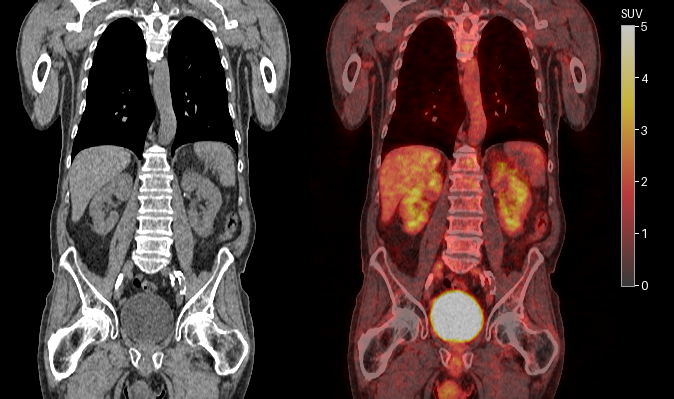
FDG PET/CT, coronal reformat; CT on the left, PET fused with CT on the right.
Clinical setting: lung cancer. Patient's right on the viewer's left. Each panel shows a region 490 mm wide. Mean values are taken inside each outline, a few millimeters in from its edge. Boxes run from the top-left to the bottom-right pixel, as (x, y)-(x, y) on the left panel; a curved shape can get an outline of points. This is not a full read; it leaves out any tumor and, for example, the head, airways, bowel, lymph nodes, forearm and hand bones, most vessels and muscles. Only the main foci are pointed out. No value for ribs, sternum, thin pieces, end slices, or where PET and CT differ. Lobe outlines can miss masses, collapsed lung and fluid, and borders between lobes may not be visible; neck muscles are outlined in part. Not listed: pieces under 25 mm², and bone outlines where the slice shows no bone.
The plane lies in the back part of the trunk.
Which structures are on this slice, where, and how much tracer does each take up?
Bladder (121, 298)-(172, 340): peak above the display maximum of SUV 5. Left kidney, (181, 172)-(220, 235), mean SUV 2.5. Right kidney, (89, 172)-(131, 235), mean SUV 2.7. The liver is at (69, 144)-(129, 222), mean SUV 2.3. Lower lobe of the left lung, (168, 26)-(236, 153), mean SUV 0.4. The lower lobe of the right lung is at (71, 60)-(154, 158), mean SUV 0.5. Upper lobe of the left lung at outline (186, 17) (195, 19) (206, 26) (214, 41) (217, 53) (196, 38) (193, 38) (188, 33) (185, 25) (176, 25). Upper lobe of the right lung (87, 19)-(145, 85): mean SUV 0.4. Spleen (193, 140)-(234, 184): mean SUV 1.4. Aorta (153, 58)-(175, 145): mean SUV 1.8. The left iliac artery is at (173, 270)-(185, 293). Right iliac artery at (115, 273)-(123, 289). Left external iliac vein at (176, 292)-(182, 304). Left iliac vein at (160, 266)-(168, 274). Right iliac vein, (123, 259)-(132, 274) and (113, 287)-(121, 301), mean SUV 2.1. Left paraspinal muscles, (158, 0)-(177, 12), mean SUV 0.7. The right paraspinal muscles are at (132, 0)-(151, 12), mean SUV 1.0. Left gluteus medius, (225, 268)-(239, 323), mean SUV 0.7. Right gluteus medius, (51, 272)-(65, 325), mean SUV 0.7. Left gluteus minimus (215, 281)-(229, 325): mean SUV 0.8. Right gluteus minimus (64, 275)-(78, 321): mean SUV 0.7. Left iliopsoas muscle outline (174, 180) (191, 236) (190, 271) (197, 275) (207, 270) (215, 260) (213, 274) (203, 286) (189, 297) (186, 295) (185, 277) (176, 254) (176, 230) (174, 229) (174, 214) (176, 210) (172, 203) (174, 196) (172, 184): mean SUV 0.8. The right iliopsoas muscle is at outline (135, 180) (138, 184) (135, 191) (137, 207) (131, 239) (123, 261) (112, 281) (109, 295) (107, 299) (104, 299) (82, 274) (80, 264) (83, 264) (89, 272) (96, 275) (104, 275) (107, 271) (113, 232) (127, 205), mean SUV 0.7. Left iliac bone and acetabulum, outline (222, 247) (227, 247) (232, 255) (232, 261) (222, 273) (215, 287) (211, 302) (212, 317) (210, 319) (194, 319) (186, 327) (181, 328) (180, 336) (176, 340) (177, 318) (186, 303) (216, 271) (219, 251), mean SUV 0.8. The left pubis is at (152, 350)-(162, 368), mean SUV 1.1. Right iliac bone and acetabulum, outline (68, 247) (73, 247) (74, 249) (76, 263) (81, 274) (114, 309) (117, 320) (117, 332) (114, 338) (111, 336) (111, 328) (108, 327) (107, 329) (101, 319) (82, 314) (82, 300) (80, 299) (78, 287) (71, 273) (60, 265) (60, 259), mean SUV 0.7. Right pubis, (129, 347)-(140, 366), mean SUV 1.2. The sacrum is at (135, 255)-(168, 274), mean SUV 1.6. The left femur is at (185, 317)-(247, 374), mean SUV 0.5. Right femur, (48, 313)-(108, 379), mean SUV 0.5. Left humerus (260, 58)-(275, 93): mean SUV 0.6. The right humerus is at (32, 52)-(50, 93), mean SUV 0.6. Left scapula outline (208, 0) (217, 0) (222, 7) (223, 14) (227, 20) (231, 21) (234, 19) (236, 21) (235, 27) (226, 29) (224, 17) (220, 9): mean SUV 0.9. Right scapula outline (70, 0) (104, 1) (96, 3) (84, 13) (79, 31) (74, 31) (73, 29) (70, 31) (67, 29) (66, 24) (79, 20) (79, 11): mean SUV 0.8. Vertebrae (parts of 11 levels), (153, 4)-(157, 10) and (134, 7)-(177, 20) and (146, 21)-(168, 40) and (145, 39)-(165, 55) and (146, 56)-(157, 61) and (149, 146)-(162, 149) and (141, 154)-(168, 169) and (140, 174)-(171, 190) and (138, 195)-(172, 213) and (136, 215)-(172, 235) and (135, 236)-(172, 256), mean SUV 1.7. Right ribs: (106, 9)-(131, 20) and (139, 22)-(145, 31) and (94, 24)-(104, 36) and (89, 41)-(95, 51) and (84, 58)-(91, 70) and (82, 79)-(86, 89) and (79, 101)-(84, 113) and (71, 126)-(76, 138) and (66, 155)-(69, 166) and (65, 193)-(67, 201). The left ribs are at (168, 21)-(175, 29) and (204, 21)-(215, 31) and (216, 39)-(221, 50) and (221, 58)-(227, 68) and (226, 79)-(230, 91) and (228, 105)-(234, 119) and (235, 131)-(239, 143) and (238, 161)-(242, 171).
Increased uptake in or close to the left kidney lies at (197, 219)-(201, 222); SUV up to 4.1 here.